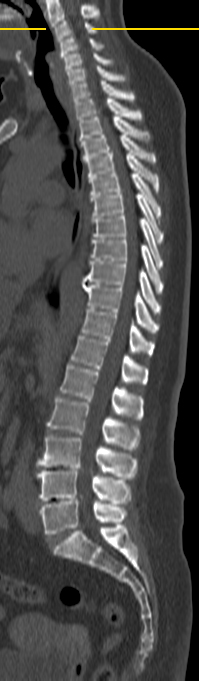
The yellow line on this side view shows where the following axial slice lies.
The slice is at C3.
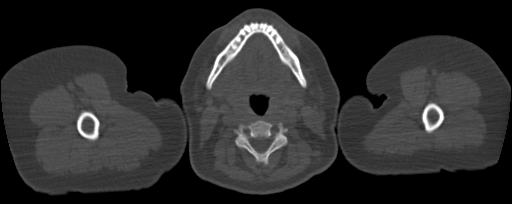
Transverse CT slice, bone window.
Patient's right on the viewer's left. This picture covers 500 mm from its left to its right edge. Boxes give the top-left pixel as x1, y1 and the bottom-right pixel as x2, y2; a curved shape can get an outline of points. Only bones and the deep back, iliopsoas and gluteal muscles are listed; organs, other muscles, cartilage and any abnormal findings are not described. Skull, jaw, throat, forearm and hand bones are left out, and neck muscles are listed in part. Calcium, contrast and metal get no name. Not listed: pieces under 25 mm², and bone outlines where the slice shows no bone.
Anatomy:
C3 vertebra: x1=234 y1=121 x2=287 y2=163
Left humerus: x1=422 y1=102 x2=443 y2=132
Right humerus: x1=76 y1=110 x2=99 y2=140